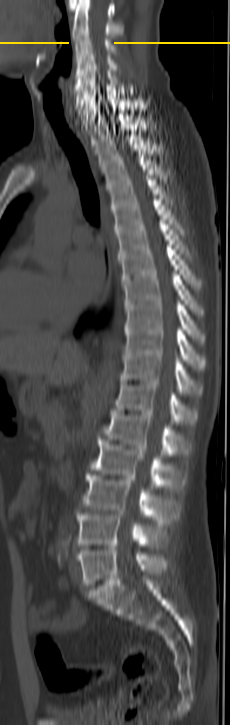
Sagittal CT along the spine; the yellow line, broken over the vertebra, marks the level of the next picture.
The line crosses the C3 vertebral body.
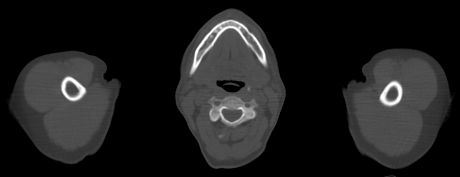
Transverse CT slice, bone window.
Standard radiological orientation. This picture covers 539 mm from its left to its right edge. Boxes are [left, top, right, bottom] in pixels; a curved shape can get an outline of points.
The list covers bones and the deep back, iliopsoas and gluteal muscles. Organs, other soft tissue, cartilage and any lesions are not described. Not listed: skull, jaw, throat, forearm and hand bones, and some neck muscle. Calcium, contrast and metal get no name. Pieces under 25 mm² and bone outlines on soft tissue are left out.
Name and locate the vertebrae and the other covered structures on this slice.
The C3 vertebra is at [208, 96, 257, 126]. Left humerus: [380, 80, 402, 106]. The right humerus is at [61, 76, 85, 101].